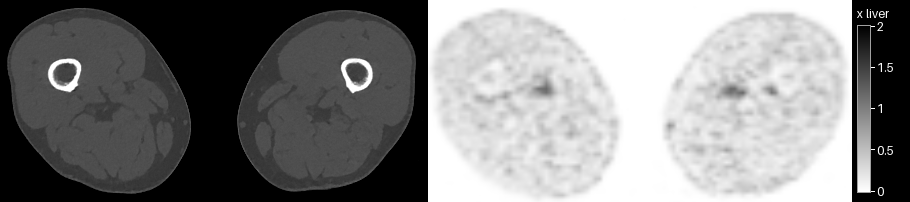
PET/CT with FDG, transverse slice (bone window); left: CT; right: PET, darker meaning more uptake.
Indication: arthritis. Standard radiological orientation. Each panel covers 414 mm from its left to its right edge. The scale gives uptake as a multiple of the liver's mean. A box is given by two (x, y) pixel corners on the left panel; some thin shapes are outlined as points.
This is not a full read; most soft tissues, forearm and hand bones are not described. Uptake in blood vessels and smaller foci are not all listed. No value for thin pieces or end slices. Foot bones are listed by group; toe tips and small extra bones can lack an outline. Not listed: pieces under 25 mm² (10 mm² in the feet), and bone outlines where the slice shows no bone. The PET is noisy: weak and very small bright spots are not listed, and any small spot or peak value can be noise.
The slice passes through the thighs.
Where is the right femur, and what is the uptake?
At (46, 57)-(82, 91); about 0.2 x liver.
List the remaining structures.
Left femur: (341, 55)-(374, 93); about 0.2 x liver